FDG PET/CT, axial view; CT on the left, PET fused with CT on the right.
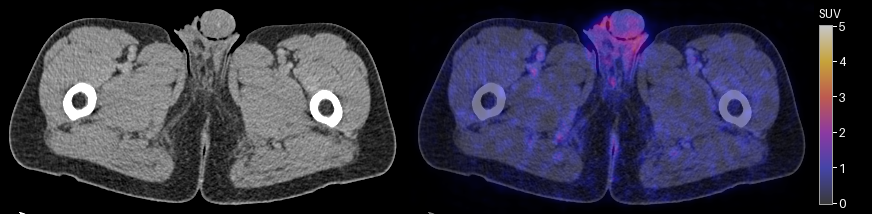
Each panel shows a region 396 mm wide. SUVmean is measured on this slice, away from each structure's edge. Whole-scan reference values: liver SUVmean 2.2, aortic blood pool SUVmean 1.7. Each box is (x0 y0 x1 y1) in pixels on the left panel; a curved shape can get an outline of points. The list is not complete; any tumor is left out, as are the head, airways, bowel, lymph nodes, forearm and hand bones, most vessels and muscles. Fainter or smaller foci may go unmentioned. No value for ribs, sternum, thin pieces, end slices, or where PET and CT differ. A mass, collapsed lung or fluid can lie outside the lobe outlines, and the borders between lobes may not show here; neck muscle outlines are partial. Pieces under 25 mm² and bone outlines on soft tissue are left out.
Level of the upper thighs, below the pelvic bones.
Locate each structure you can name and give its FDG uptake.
Outlined structures:
Left gluteus maximus: (233 135 352 185); SUVmean 0.5
Right gluteus maximus: (52 127 169 179); SUVmean 0.5
Left femur: (310 90 342 126); SUVmean 0.6
Right femur: (63 82 96 119); SUVmean 0.5